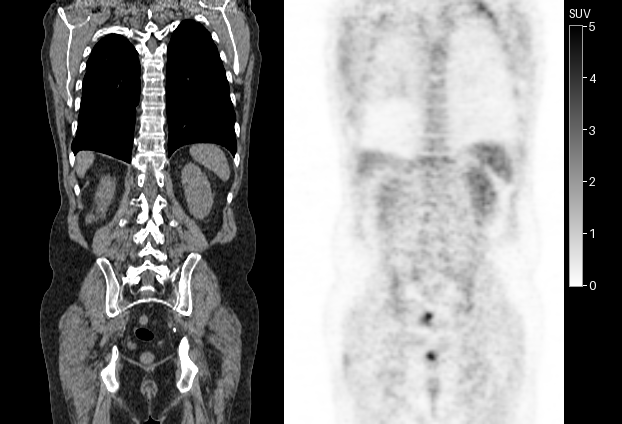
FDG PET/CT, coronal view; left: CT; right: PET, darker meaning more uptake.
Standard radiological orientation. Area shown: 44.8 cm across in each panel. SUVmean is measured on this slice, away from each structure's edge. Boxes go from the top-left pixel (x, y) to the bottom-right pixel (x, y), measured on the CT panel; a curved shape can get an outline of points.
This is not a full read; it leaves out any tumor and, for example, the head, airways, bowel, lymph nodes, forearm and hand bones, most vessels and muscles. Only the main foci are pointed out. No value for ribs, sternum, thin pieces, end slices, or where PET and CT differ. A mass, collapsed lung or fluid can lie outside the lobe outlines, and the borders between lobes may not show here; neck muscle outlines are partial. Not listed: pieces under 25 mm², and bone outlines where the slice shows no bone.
The plane lies in the back part of the trunk.
| Structure | Location | Uptake |
|---|---|---|
| left kidney | (181, 161) to (212, 219) | SUVmean 2.2 |
| right kidney | (86, 176) to (114, 220) | - |
| liver | (75, 150) to (94, 177) | SUVmean 1.9 |
| left lower lobe | (166, 36) to (236, 155) | SUVmean 0.4 |
| right lower lobe | (72, 58) to (140, 160) | SUVmean 0.3 |
| left upper lobe | (172, 21) to (211, 42) | SUVmean 0.5 |
| right upper lobe | (80, 34) to (137, 112) | SUVmean 0.6 |
| spleen | (190, 144) to (229, 181) | SUVmean 2.2 |
| left deep back muscles | (163, 229) to (184, 256) and (153, 2) to (171, 25) | SUVmean 1.1 |
| right deep back muscles | (113, 227) to (137, 269) and (125, 9) to (146, 29) | SUVmean 1.0 |
| left gluteus maximus | (209, 313) to (239, 417) | SUVmean 0.7 |
| right gluteus maximus | (59, 306) to (93, 423) | SUVmean 0.7 |
| left gluteus medius | (192, 263) to (217, 329) | SUVmean 0.7 |
| right gluteus medius | (80, 265) to (105, 324) | SUVmean 0.6 |
| left psoas | (167, 184) to (170, 190) | - |
| left ilium | (176, 253) to (200, 314) | SUVmean 1.4 |
| left hip bone | (176, 336) to (196, 393) | SUVmean 1.0 |
| right ilium | (96, 257) to (118, 316) | SUVmean 1.5 |
| right hip bone | (101, 345) to (118, 393) | SUVmean 1.1 |
| sacrum | (117, 266) to (178, 310) | SUVmean 0.8 |
| left scapula | outline (199, 0) (203, 0) (201, 3) (204, 6) (217, 6) (218, 8) (224, 5) (225, 0) (229, 0) (223, 12) (233, 38) (237, 58) (237, 72) (234, 70) (234, 47) (220, 9) (200, 7) | - |
| right scapula | outline (59, 8) (62, 9) (64, 18) (69, 24) (80, 24) (83, 21) (87, 21) (82, 25) (73, 27) (71, 30) (67, 53) (67, 68) (69, 71) (67, 89) (71, 104) (67, 102) (67, 49) (70, 32) (67, 24) (59, 16) | - |
| vertebrae (parts of 16 levels) | (148, 9) to (151, 18) and (145, 23) to (156, 31) and (155, 26) to (168, 38) and (130, 28) to (149, 42) and (142, 47) to (162, 63) and (143, 64) to (163, 76) and (143, 77) to (163, 91) and (141, 92) to (164, 104) and (141, 105) to (164, 119) and (139, 120) to (163, 134) and (136, 137) to (164, 153) and (136, 154) to (165, 172) and (155, 173) to (162, 187) and (138, 174) to (144, 185) and (131, 193) to (147, 220) and (153, 195) to (166, 220) and (136, 214) to (140, 222) and (139, 214) to (162, 243) and (120, 220) to (126, 224) and (169, 220) to (176, 226) and (133, 233) to (138, 241) and (160, 235) to (163, 243) and outline (147, 242) (149, 242) (153, 250) (158, 250) (163, 253) (162, 260) (159, 260) (152, 252) (147, 252) (146, 254) (139, 256) (139, 251) (145, 247) and (164, 255) to (166, 260) and (130, 261) to (163, 275) | SUVmean 1.4 |
| right ribs | (92, 26) to (129, 40) and (136, 45) to (141, 53) and (83, 47) to (88, 57) and (79, 62) to (84, 72) and (75, 81) to (80, 91) and (75, 98) to (79, 110) and (72, 122) to (75, 134) and (69, 152) to (72, 166) and (132, 159) to (134, 164) and (75, 184) to (78, 194) | - |
| left ribs | (196, 15) to (208, 25) and (169, 21) to (177, 31) and (212, 32) to (217, 40) and (162, 43) to (165, 52) and (220, 51) to (225, 63) and (226, 71) to (231, 82) and (230, 94) to (234, 104) and (235, 124) to (238, 136) and (235, 154) to (238, 164) and (228, 193) to (231, 202) | - |
Further areas of uptake in the abdomen or pelvis: (145, 355) to (148, 357); peak SUV 4.3 in this picture.